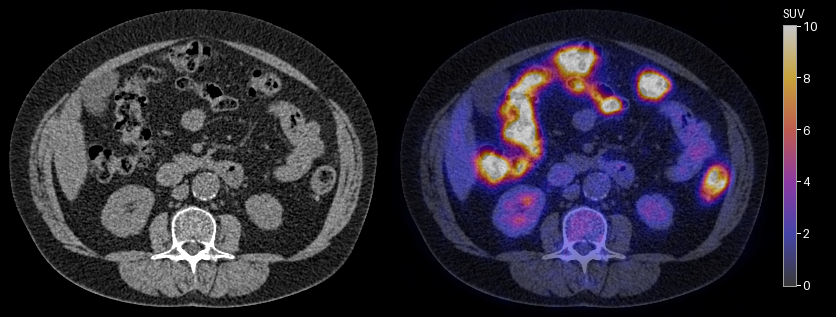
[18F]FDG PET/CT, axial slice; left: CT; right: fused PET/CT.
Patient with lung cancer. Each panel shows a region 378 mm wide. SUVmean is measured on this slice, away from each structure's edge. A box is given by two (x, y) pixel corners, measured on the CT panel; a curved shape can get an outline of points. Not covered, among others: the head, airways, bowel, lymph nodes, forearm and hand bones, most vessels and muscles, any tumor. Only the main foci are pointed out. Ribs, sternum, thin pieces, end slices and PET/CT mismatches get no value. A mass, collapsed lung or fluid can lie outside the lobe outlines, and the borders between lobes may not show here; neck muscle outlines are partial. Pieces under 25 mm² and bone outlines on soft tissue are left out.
The slice passes through the abdomen.
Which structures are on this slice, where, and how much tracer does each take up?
[{"structure": "gallbladder", "location": "(82, 73)-(116, 114)", "uptake": "SUVmean 0.8, below the liver"}, {"structure": "left kidney", "location": "(245, 193)-(283, 229)", "uptake": "SUVmean 2.6, above the liver"}, {"structure": "right kidney", "location": "(100, 184)-(153, 235)", "uptake": "SUVmean 3.0, above the liver"}, {"structure": "liver", "location": "(51, 92)-(87, 200)", "uptake": "SUVmean 1.9"}, {"structure": "pancreas", "location": "(174, 153)-(198, 169)"}, {"structure": "aorta", "location": "(191, 172)-(219, 200)", "uptake": "SUVmean 1.7, similar to the liver"}, {"structure": "inferior vena cava", "location": "(173, 184)-(189, 198)"}, {"structure": "left deep back muscles", "location": "(199, 261)-(264, 295)", "uptake": "SUVmean 0.5"}, {"structure": "right deep back muscles", "location": "(123, 261)-(190, 294)", "uptake": "SUVmean 0.7"}, {"structure": "left psoas", "location": "(219, 215)-(239, 249)", "uptake": "SUVmean 1.0"}, {"structure": "right psoas", "location": "(150, 213)-(167, 248)", "uptake": "SUVmean 1.0"}, {"structure": "vertebra", "location": "(153, 207)-(233, 272)", "uptake": "SUVmean 2.6"}]
Increased uptake in or close to the right kidney lies at (121, 216)-(134, 224) and (129, 195)-(143, 207); highest among them: peak SUV 6.0 in this picture.
Further areas of uptake in the abdomen or pelvis: (82, 45)-(231, 186), (245, 69)-(280, 101) and (309, 163)-(339, 201); brightest of these: peak above SUV 10, the top of the scale.